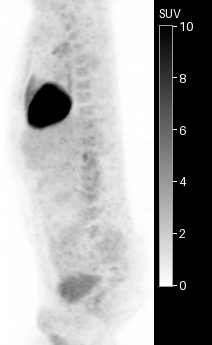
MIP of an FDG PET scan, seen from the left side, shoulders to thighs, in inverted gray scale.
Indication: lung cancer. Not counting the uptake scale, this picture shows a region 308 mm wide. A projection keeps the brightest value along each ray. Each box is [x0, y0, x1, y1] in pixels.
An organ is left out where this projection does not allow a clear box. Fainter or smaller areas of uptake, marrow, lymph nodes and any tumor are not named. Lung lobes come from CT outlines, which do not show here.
The heart is at [22, 68, 74, 134], peak above the display maximum of SUV 10. Liver [18, 112, 104, 191]: around SUV 2.3 as projected. Bladder, [55, 272, 98, 306], SUV up to 5.9 here. The kidney region is at [76, 145, 104, 212], SUV up to 5.2 here.
There is a focus of increased uptake at the level of the chest (SUV up to 4.3 here), at [50, 41, 70, 62]. Focal uptake at the level of the chest, at [66, 111, 71, 119]: SUV up to 4.1 here.